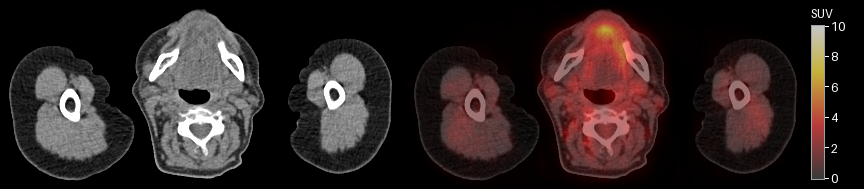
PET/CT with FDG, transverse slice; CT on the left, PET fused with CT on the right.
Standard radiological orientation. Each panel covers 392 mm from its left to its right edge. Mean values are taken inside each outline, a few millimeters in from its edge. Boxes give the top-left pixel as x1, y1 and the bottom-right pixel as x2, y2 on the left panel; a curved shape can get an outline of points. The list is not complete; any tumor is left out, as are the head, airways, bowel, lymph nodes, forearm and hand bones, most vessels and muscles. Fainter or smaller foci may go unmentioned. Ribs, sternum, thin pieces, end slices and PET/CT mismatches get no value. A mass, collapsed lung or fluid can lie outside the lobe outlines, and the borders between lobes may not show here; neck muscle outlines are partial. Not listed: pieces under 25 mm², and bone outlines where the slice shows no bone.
Level of the middle cervical spine.
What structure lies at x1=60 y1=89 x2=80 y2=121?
Right humerus, mean SUV 1.1.
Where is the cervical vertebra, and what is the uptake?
At x1=178 y1=108 x2=223 y2=152; mean SUV 2.2.
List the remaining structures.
Left humerus: x1=324 y1=81 x2=344 y2=109; mean SUV 1.3
Focal uptake at the level of the middle of the neck, over 4 cm in front of the spine, near the midline, at x1=187 y1=23 x2=224 y2=69: SUV up to 6.7 here.